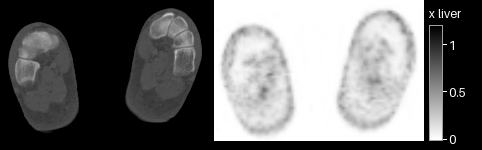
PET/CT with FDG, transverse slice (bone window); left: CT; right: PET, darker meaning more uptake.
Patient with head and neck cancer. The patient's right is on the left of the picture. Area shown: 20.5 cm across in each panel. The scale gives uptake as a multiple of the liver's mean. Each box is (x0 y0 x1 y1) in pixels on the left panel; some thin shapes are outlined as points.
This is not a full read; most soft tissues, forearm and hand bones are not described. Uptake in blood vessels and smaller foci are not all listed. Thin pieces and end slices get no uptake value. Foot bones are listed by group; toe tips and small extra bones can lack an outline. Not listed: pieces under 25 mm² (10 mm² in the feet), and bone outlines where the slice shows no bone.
Ankle or foot level.
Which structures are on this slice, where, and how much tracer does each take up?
| Structure | Location | Uptake |
|---|---|---|
| left tarsal bones | (148 12 195 74) | mean uptake 0.1 times the liver's |
| right tarsal bones | (14 29 59 87) | mean uptake 0.1 times the liver's |